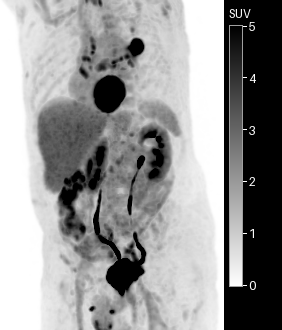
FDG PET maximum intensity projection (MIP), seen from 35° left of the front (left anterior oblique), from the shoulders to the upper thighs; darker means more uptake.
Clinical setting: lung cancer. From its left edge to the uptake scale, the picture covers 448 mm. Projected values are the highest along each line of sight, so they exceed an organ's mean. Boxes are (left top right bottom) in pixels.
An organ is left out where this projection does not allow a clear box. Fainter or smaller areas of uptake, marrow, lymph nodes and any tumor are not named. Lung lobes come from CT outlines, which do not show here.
| Structure | Location | Uptake |
|---|---|---|
| heart | (63 71 126 118) | peak above the display maximum of SUV 5 |
| liver | (35 101 114 199) | around SUV 3.0 as projected |
| spleen | (131 102 181 139) | around SUV 2.0 as projected |
| left kidney | (134 123 173 191) | peak above the display maximum of SUV 5 |
| right kidney | (73 134 112 201) | peak above the display maximum of SUV 5 |
| bladder | (103 249 146 296) | peak above the display maximum of SUV 5 |
A focus of increased uptake lies in the left lung field, in or next to the lower lobe of the left lung, at (126 37 145 58); peak above the display maximum of SUV 5. A focus of increased uptake lies over the left iliopsoas muscle, at (127 194 132 215); peak above the display maximum of SUV 5. A focus of increased uptake lies in the right lung field, in or next to the middle lobe of the right lung, at (80 66 88 79); peak above the display maximum of SUV 5. There is a focus of increased uptake in the chest, right of the midline (SUV up to 4.9 here), at (82 55 90 62). There is a focus of increased uptake in the chest, right of the midline (SUV up to 4.8 here), at (90 43 96 51). Focal uptake in the chest, right of the midline, at (97 62 106 70): SUV up to 4.5 here.
Further areas of uptake project over the abdomen or pelvis at (93 189 121 259), (61 187 76 229), (133 232 146 254), (78 222 86 233), (63 177 71 187) and (140 269 144 275); highest among them: peak above the display maximum of SUV 5.